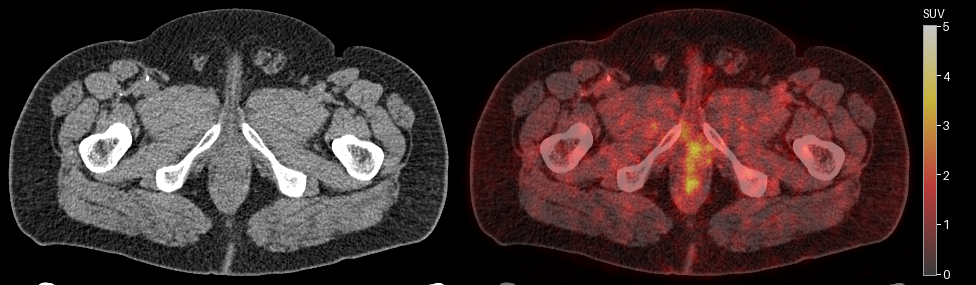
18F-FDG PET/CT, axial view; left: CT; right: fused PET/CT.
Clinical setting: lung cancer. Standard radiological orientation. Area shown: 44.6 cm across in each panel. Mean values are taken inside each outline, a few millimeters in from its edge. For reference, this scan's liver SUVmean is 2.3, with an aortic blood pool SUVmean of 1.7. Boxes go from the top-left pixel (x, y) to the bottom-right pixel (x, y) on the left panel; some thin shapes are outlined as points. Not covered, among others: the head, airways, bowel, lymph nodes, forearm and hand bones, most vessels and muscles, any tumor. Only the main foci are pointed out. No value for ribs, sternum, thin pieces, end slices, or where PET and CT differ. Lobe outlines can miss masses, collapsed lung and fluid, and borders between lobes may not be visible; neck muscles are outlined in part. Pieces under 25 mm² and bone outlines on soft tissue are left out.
Pelvis.
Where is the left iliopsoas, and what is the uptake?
At (334, 109) to (356, 134); SUVmean 0.9.
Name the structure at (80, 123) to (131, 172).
Right femur, SUVmean 1.0.
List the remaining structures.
Right iliopsoas: (111, 104) to (131, 121); SUVmean 0.7
Right inferior pubic (ischiopubic) ramus and ischium: outline (217, 124) (218, 135) (191, 161) (181, 186) (173, 191) (160, 189) (157, 170) (181, 162); SUVmean 1.1
Right gluteus maximus: (62, 175) to (205, 243); SUVmean 0.6
Left femur: (332, 135) to (383, 180); SUVmean 1.1
Left inferior pubic (ischiopubic) ramus and ischium: outline (242, 122) (253, 129) (283, 167) (305, 176) (301, 195) (292, 197) (280, 189) (276, 176) (243, 134); SUVmean 1.4
Left gluteus maximus: (251, 184) to (393, 249); SUVmean 0.7